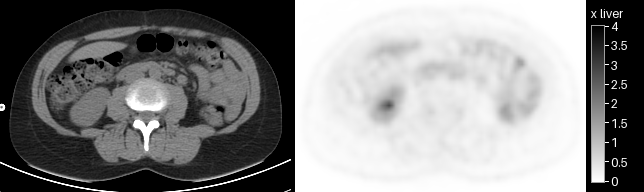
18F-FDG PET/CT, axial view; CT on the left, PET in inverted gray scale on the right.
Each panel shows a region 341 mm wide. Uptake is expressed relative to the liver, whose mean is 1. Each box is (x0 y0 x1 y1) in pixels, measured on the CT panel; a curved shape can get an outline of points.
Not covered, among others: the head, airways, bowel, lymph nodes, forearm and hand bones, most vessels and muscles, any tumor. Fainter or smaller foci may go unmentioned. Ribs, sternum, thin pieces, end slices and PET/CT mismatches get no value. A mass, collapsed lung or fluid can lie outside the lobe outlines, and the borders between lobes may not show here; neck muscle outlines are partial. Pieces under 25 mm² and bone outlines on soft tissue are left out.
Abdominal level.
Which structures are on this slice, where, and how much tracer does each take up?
[{"structure": "right kidney", "location": "(70 88 109 125)", "uptake": "mean uptake 1.5 times the liver's"}, {"structure": "liver", "location": "(70 42 123 60)", "uptake": "mean uptake on this slice 1.0 times the whole liver's mean"}, {"structure": "aorta", "location": "(148 70 161 78)"}, {"structure": "inferior vena cava", "location": "(125 71 143 82)"}, {"structure": "left deep back muscles", "location": "(151 127 196 161)", "uptake": "mean uptake 0.2 times the liver's"}, {"structure": "right deep back muscles", "location": "(97 128 142 160)", "uptake": "mean uptake 0.3 times the liver's"}, {"structure": "left psoas", "location": "(168 86 185 120)", "uptake": "mean uptake 0.2 times the liver's"}, {"structure": "right psoas", "location": "(107 88 125 119)", "uptake": "mean uptake 0.3 times the liver's"}, {"structure": "vertebra", "location": "(127 101 159 110) and outline 137,120 142,122 146,127 151,121 158,123 158,125 149,132 147,149 145,149 145,139 142,131 134,126"}]
Increased uptake in or close to the right kidney lies at (87 101 97 108); peak uptake 2.8 times the liver's mean.